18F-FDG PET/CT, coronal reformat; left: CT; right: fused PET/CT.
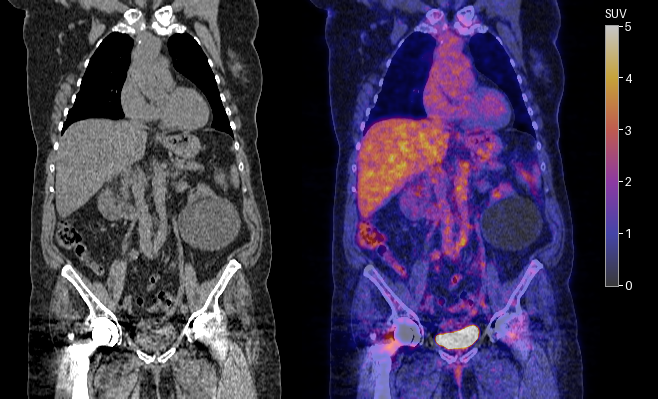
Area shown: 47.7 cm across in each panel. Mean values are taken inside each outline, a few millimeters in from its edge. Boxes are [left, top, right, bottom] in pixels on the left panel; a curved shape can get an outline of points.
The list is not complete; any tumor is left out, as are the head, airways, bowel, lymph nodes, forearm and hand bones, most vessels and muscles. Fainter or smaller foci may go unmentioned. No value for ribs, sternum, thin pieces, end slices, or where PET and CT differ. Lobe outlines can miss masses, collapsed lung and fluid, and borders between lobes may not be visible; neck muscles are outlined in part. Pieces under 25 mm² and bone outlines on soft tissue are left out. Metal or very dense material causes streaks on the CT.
The plane lies in the middle of the trunk.
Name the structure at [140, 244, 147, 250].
Right common iliac vein.
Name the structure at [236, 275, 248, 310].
Left gluteus medius, SUVmean 0.9.
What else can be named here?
Stomach: [161, 133, 200, 158]; SUVmean 2.1, below the liver
Left upper lobe: outline 175,34 188,34 196,41 207,58 207,65 214,77 216,91 219,94 219,100 229,126 212,126 213,112 208,97 200,87 176,70 173,65 173,56 169,51 168,41; SUVmean 0.6, well below the liver
Left kidney: [189, 184, 216, 201]
Right femur: [69, 343, 88, 398] and [92, 324, 110, 346]; SUVmean 0.8
Myocardium: outline 175,86 190,86 197,90 207,101 209,117 204,126 200,128 179,128 178,126 165,125 162,121 158,105 164,105 165,107 167,105 171,115 178,122 187,126 196,126 205,119 205,107 202,101 190,91 183,91 175,100 169,102 167,92; SUVmean 1.3, below the liver
Right gluteus medius: [53, 281, 68, 317]; SUVmean 1.0
Left ventricle: [159, 92, 204, 125]; SUVmean 1.8, below the liver
Left iliopsoas: [182, 262, 226, 310] and [214, 347, 221, 353]; SUVmean 1.1
Aorta: [130, 37, 162, 98] and [152, 163, 166, 241]; SUVmean 2.4, below the liver
Left gluteus minimus: [222, 279, 235, 316]; SUVmean 0.9
Left pubic bone: [158, 348, 174, 362]; SUVmean 1.6
Left adrenal gland: [170, 169, 179, 177]
Spleen: [230, 163, 238, 186]
Right iliac artery: [130, 249, 138, 259]
Main pulmonary artery: [154, 58, 174, 89]; SUVmean 2.2, below the liver
Right external iliac artery: [118, 305, 122, 308]
Portal and splenic vein: [173, 161, 179, 166]
Right iliopsoas: [81, 259, 125, 310]; SUVmean 1.0
Left hip bone: outline 231,259 237,260 239,267 226,281 221,293 216,298 216,306 221,316 219,319 206,323 204,326 205,331 201,336 187,340 182,334 187,320 194,311 203,306 211,290 220,282; SUVmean 1.1
Right middle lobe: [67, 79, 124, 119]; SUVmean 0.6, well below the liver
Sternum: [152, 22, 163, 35] and [140, 22, 144, 29]
Liver: [55, 120, 146, 216]; SUVmean 3.0
Pancreas: [178, 159, 204, 169] and [122, 185, 125, 190]; SUVmean 1.5, below the liver
Urinary bladder: [137, 322, 175, 346]; peak above SUV 5, the top of the scale
Left external iliac vein: [180, 303, 186, 314]
Left common iliac artery: [154, 242, 161, 252]
Left ribs: [175, 24, 185, 33] and [194, 37, 199, 44] and [208, 60, 212, 66] and [215, 75, 219, 83] and [220, 94, 224, 100] and [225, 109, 230, 115] and [230, 122, 233, 128] and [234, 142, 237, 149] and [239, 161, 242, 169]
Left common iliac vein: [144, 245, 153, 258]
Left clavicle: [155, 6, 171, 25]; SUVmean 1.4
Left femur: [202, 326, 208, 336]
Right ribs: [112, 24, 123, 31] and [96, 39, 101, 46] and [84, 60, 88, 66] and [77, 79, 80, 85] and [72, 96, 75, 102] and [64, 109, 67, 115] and [59, 122, 61, 130] and [54, 140, 57, 149] and [49, 163, 53, 171] and [49, 187, 52, 190]
Right atrium: [120, 81, 156, 121]; SUVmean 2.2, below the liver
Right hip bone: outline 65,264 70,264 73,271 80,277 81,282 113,313 120,326 121,340 119,344 116,342 111,344 111,334 104,329 93,329 87,323 86,320 90,314 90,309 79,290 62,274 62,268; SUVmean 1.1
Inferior vena cava: [130, 159, 150, 243] and [131, 122, 144, 128]; SUVmean 2.0, below the liver
Left iliac artery: [178, 296, 181, 304] and [171, 262, 174, 267]
Right upper lobe: [83, 32, 132, 78]; SUVmean 0.7, well below the liver
Left lower lobe: [214, 127, 232, 134]
Right clavicle: [125, 9, 139, 25]; SUVmean 1.6
Right pubic bone: [137, 350, 153, 362]
Right lower lobe: outline 95,114 113,114 114,116 119,116 119,119 111,119 110,117 86,117 85,119 73,121 62,132 62,126 68,118 69,120 70,118 80,118 81,116 94,116
Right gluteus minimus: [67, 283, 85, 319]; SUVmean 0.8
Right iliac vein: [123, 298, 128, 308]